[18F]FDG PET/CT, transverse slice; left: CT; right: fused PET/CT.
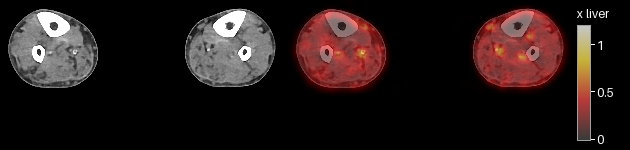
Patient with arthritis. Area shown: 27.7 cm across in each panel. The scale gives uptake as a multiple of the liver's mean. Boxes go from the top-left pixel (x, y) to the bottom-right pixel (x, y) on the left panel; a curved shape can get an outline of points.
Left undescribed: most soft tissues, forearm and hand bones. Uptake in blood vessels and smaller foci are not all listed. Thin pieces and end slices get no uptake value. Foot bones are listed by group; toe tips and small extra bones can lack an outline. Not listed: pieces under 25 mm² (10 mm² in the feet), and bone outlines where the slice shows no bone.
Lower legs.
Left fibula: (239, 46) to (252, 60). The right fibula is at (32, 44) to (44, 62). The left tibia is at (213, 10) to (246, 37), about 0.1 x liver. Right tibia (38, 10) to (69, 37): about 0.1 x liver.